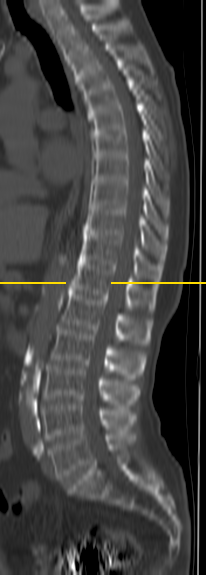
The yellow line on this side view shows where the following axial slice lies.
The line runs through the body of T12.
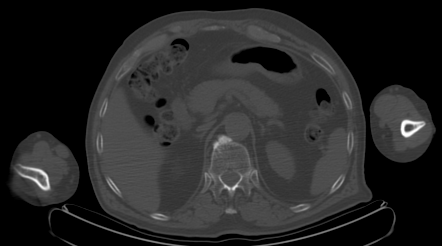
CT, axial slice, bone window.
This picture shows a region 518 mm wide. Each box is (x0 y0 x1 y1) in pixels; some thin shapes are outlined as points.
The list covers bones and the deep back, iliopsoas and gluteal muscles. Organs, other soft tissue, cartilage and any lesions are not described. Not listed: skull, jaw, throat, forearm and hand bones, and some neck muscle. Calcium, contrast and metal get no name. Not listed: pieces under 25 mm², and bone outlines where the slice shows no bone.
Labeled structures:
Part of T11: (226 209 234 213)
T12: (209 136 251 198)
Left rib 7: (319 58 334 73)
Left rib 8: (343 92 351 109)
Left rib 9: (347 132 353 152)
Left rib 10: (330 175 344 193)
Left rib 11: (291 204 310 211)
Left rib 12: (251 170 257 184)
Right rib 8: (100 99 106 116)
Right rib 9: (97 134 101 152)
Right rib 10: (106 177 120 196)
Right rib 11: (150 213 168 220)
Right rib 12: (205 173 211 185)
Left humerus: (400 119 424 137)
Right humerus: (18 165 49 190)
Left paraspinal muscles: (237 195 283 223)
Right paraspinal muscles: (179 196 224 225)